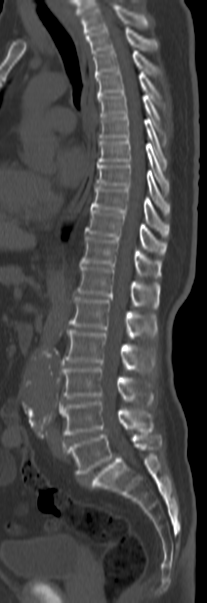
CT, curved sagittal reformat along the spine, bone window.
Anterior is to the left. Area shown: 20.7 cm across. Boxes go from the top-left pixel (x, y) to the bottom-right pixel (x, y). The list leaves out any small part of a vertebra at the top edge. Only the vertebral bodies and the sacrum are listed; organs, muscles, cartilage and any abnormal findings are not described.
Vertebral levels from the top down:
- C7: (76, 0) to (94, 11) (only partly shown)
- T1: (82, 12) to (102, 30)
- T2: (88, 32) to (110, 51)
- T3: (95, 53) to (117, 71)
- T4: (98, 75) to (123, 92)
- T5: (101, 96) to (126, 114)
- T6: (102, 117) to (128, 137)
- T7: (102, 141) to (129, 161)
- T8: (99, 165) to (129, 185)
- T9: (96, 189) to (128, 212)
- T10: (90, 213) to (123, 236)
- T11: (85, 238) to (117, 263)
- T12: (80, 267) to (113, 293)
- L1: (74, 300) to (108, 326)
- L2: (68, 331) to (105, 362)
- L3: (65, 369) to (101, 396)
- L4: (60, 402) to (102, 434)
- L5: (71, 436) to (109, 473)
- Sacrum and coccyx: (91, 456) to (181, 593)